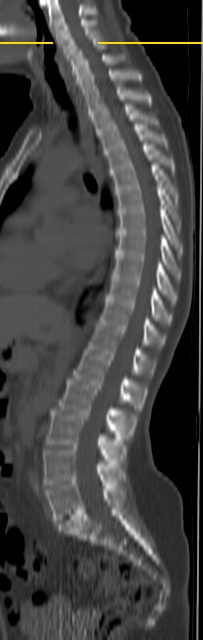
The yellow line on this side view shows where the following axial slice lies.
Level: C4.
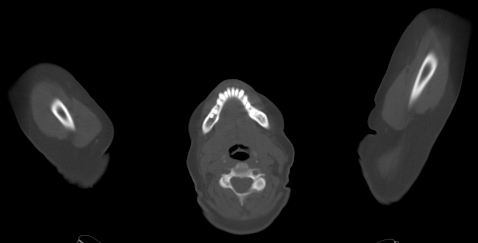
Transverse CT slice, bone window.
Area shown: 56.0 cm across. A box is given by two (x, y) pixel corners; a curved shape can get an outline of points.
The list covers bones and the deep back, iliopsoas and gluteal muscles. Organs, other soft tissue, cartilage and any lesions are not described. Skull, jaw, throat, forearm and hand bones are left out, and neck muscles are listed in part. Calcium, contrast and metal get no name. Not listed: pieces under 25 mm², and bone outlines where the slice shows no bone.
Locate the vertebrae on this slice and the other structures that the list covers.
Part of C3: (235, 163)-(247, 168). C4 vertebra at (218, 168)-(264, 196). Part of C5: (238, 194)-(244, 204). The left humerus is at (410, 50)-(438, 102). Right humerus at (49, 97)-(74, 129).